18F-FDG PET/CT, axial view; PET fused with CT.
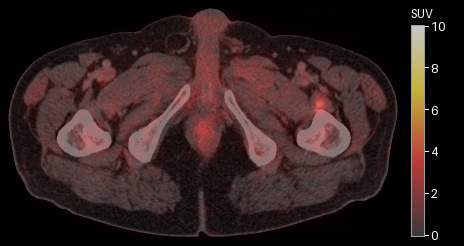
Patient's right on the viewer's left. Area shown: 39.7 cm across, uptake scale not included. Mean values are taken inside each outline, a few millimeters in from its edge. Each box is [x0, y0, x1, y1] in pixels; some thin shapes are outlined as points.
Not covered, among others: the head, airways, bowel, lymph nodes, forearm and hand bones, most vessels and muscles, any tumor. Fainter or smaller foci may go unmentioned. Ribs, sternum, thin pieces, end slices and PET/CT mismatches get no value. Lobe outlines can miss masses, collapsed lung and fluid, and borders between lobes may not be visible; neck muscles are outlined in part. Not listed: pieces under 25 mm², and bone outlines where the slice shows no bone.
The slice passes through the pelvis.
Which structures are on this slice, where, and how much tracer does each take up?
[{"structure": "left gluteus maximus", "location": "[233, 163, 356, 210]", "uptake": "mean SUV 0.5"}, {"structure": "right gluteus maximus", "location": "[49, 160, 176, 210]", "uptake": "mean SUV 0.6"}, {"structure": "left iliopsoas muscle", "location": "[311, 92, 329, 110]"}, {"structure": "right iliopsoas muscle", "location": "[85, 97, 93, 110]"}, {"structure": "left ischiopubic ramus and ischium", "location": "outline 226,90 231,91 245,117 276,144 276,153 268,163 258,166 250,158 246,133 224,100", "uptake": "mean SUV 1.2"}, {"structure": "right ischiopubic ramus and ischium", "location": "outline 184,85 188,85 188,97 165,122 150,160 143,163 129,150 129,137 159,118", "uptake": "mean SUV 1.1"}, {"structure": "left femur", "location": "[297, 110, 350, 156]", "uptake": "mean SUV 1.2"}, {"structure": "right femur", "location": "[57, 110, 110, 156]", "uptake": "mean SUV 1.1"}]